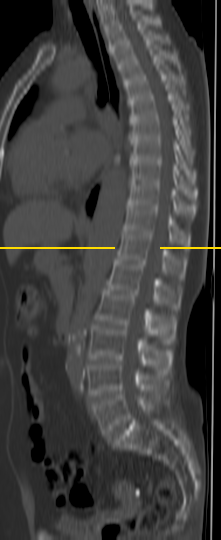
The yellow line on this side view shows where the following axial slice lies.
Level: T12.
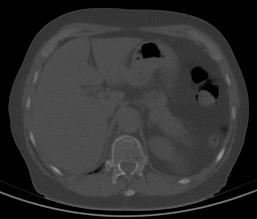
Axial CT, bone window.
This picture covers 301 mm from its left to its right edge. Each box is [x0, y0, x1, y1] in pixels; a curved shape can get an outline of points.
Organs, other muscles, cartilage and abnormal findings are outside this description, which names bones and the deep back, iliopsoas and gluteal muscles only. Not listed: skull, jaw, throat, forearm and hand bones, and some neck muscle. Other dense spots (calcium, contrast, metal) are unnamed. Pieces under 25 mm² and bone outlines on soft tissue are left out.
Structures:
- Part of T11: [125, 190, 133, 195]
- T12 vertebra: [111, 135, 145, 183]
- Left 8th rib: [226, 75, 230, 83]
- Left 9th rib: [232, 106, 235, 117]
- Left 10th rib: [217, 149, 224, 161]
- Left 11th rib: [179, 179, 189, 183]
- Right 8th rib: [33, 72, 37, 82]
- Right 9th rib: [26, 98, 29, 107]
- Right 10th rib: [29, 132, 34, 145]
- Right 11th rib: [51, 166, 60, 173]
- Right 12th rib: [106, 161, 111, 168]
- Left deep back muscles: [135, 176, 177, 195]
- Right deep back muscles: [72, 176, 124, 194]